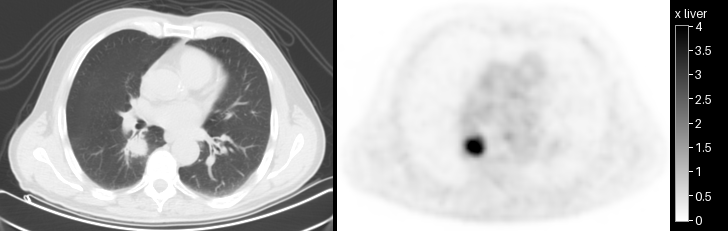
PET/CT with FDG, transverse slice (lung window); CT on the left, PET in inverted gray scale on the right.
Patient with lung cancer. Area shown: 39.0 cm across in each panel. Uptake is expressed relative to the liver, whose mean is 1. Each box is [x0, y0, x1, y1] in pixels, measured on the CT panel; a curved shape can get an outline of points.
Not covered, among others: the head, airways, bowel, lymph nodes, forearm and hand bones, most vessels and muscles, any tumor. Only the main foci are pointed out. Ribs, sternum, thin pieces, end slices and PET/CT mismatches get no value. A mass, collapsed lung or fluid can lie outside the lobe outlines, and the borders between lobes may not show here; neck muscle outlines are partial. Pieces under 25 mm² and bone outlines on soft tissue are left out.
The slice passes through the chest.
Left lower lobe, [179, 129, 269, 197], mean uptake 0.3 times the liver's. Right lower lobe [70, 125, 147, 189] and [143, 125, 165, 153]: mean uptake 0.3 times the liver's. Right middle lobe [82, 62, 149, 130]: mean uptake 0.3 times the liver's. The left upper lobe is at [187, 37, 270, 133], mean uptake 0.2 times the liver's. Right upper lobe, outline 124,29 143,31 156,38 179,39 150,66 145,61 124,62 101,75 87,90 82,103 83,124 92,132 70,142 66,128 66,102 75,75 85,56 98,42 107,35, mean uptake 0.1 times the liver's. Left atrium, [158, 102, 199, 129], mean uptake 0.7 times the liver's. Right atrium at [144, 72, 150, 81]. Aorta, [151, 69, 181, 97] and [171, 138, 198, 164], mean uptake 0.8 times the liver's. The junction of the right ventricular outflow tract and the main pulmonary artery is at [179, 51, 211, 88], mean uptake 0.7 times the liver's. The left deep back muscles are at [165, 199, 199, 214], mean uptake 0.5 times the liver's. Right deep back muscles [124, 196, 155, 212]: mean uptake 0.4 times the liver's. The left scapula is at outline 298,135 303,139 300,149 280,171 268,177 287,162 293,143. Right scapula at outline 38,148 45,151 49,161 63,179 79,185 81,189 75,188 61,180 47,162 37,159 34,151. The sternum is at [162, 23, 194, 37]. Vertebrae (parts of two levels) at [147, 152, 174, 181] and [162, 181, 174, 193] and [145, 182, 155, 192] and [147, 192, 174, 207]. Right ribs at outline 99,37 100,38 82,58 74,75 70,77 70,71 80,53 88,44 and [59, 109, 65, 137] and [65, 151, 81, 180] and [133, 176, 147, 190] and [94, 189, 114, 199]. The left ribs are at [248, 47, 271, 80] and [271, 112, 277, 138] and [257, 153, 271, 179] and [174, 177, 189, 193] and [209, 193, 239, 207].
Focal uptake in the right lung field, in or next to the right lower lobe, at [125, 134, 148, 157]: peak above 4 times the liver's mean, the top of the scale.